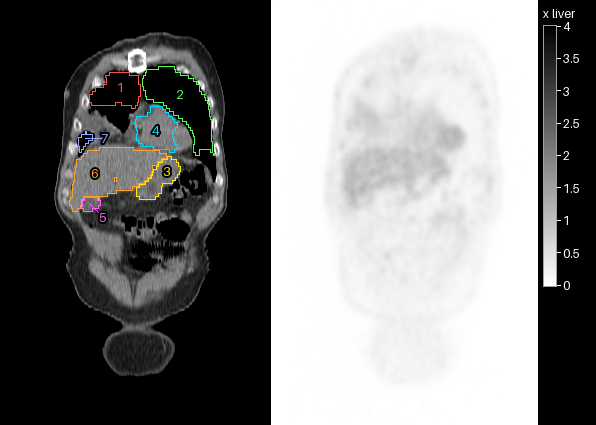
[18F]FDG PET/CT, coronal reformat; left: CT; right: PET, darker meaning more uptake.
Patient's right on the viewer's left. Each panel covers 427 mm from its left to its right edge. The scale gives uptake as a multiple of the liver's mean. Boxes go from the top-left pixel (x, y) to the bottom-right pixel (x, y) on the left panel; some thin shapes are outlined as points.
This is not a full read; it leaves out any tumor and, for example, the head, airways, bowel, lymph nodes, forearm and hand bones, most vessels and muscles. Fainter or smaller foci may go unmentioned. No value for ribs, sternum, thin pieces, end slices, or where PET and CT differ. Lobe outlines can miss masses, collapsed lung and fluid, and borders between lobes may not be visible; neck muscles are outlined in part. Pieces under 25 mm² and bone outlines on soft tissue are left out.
The plane lies in the front part of the trunk.
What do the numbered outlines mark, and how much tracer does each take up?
1: right upper lobe, mean uptake 0.3 times the liver's
2: left upper lobe, mean uptake 0.2 times the liver's
3: stomach, mean uptake 0.7 times the liver's
4: right ventricle, mean uptake 0.8 times the liver's
5: gallbladder, mean uptake 0.6 times the liver's
6: liver, here 0.9 times the whole liver's mean
7: right lower lobe
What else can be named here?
Left lower lobe: (198, 150) to (215, 177)
Right middle lobe: (89, 103) to (132, 130); mean uptake 0.5 times the liver's
Myocardium: (173, 125) to (193, 149)
Left ventricle: (181, 134) to (187, 143)
Sternum: (128, 50) to (146, 74)
Right ribs: (93, 78) to (97, 83) and (82, 97) to (88, 105) and (74, 119) to (80, 127) and (69, 144) to (72, 152)
Left ribs: (178, 66) to (187, 74) and (198, 81) to (204, 90) and (208, 97) to (212, 105) and (212, 119) to (216, 130) and (214, 144) to (218, 155) and (216, 175) to (222, 183)